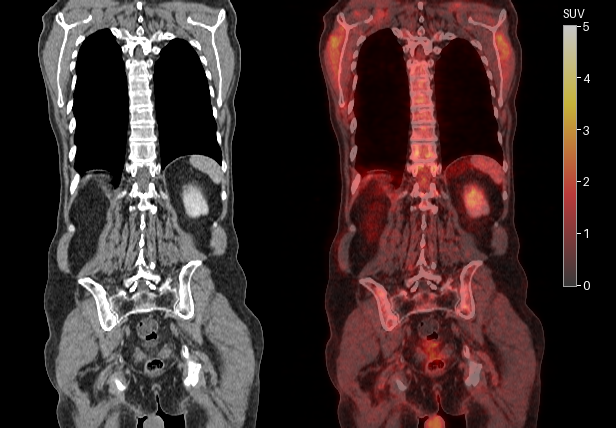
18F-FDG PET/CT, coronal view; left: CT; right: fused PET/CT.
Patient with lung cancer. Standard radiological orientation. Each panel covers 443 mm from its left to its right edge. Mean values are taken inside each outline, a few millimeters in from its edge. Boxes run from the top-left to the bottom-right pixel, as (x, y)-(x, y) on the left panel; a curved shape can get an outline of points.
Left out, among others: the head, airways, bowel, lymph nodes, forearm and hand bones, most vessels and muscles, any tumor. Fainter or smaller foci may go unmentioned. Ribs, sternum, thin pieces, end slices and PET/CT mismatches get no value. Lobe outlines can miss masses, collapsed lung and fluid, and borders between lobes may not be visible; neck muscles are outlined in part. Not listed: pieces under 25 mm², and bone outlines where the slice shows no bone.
The plane lies in the back part of the trunk.
Left kidney, (182, 186)-(207, 217), SUVmean 2.1. The liver is at (84, 176)-(87, 179). The left lower lobe is at (153, 45)-(220, 168), SUVmean 0.3. Right lower lobe, (73, 69)-(127, 181), SUVmean 0.3. Left upper lobe at outline (173, 39) (180, 39) (187, 43) (197, 56) (199, 65) (202, 68) (196, 67) (189, 61) (184, 47) (180, 44) (168, 46). The right upper lobe is at (74, 30)-(122, 97), SUVmean 0.3. Spleen (189, 154)-(221, 183): SUVmean 1.6. Left deep back muscles, (146, 203)-(178, 264) and (143, 9)-(163, 35), SUVmean 0.7. Right deep back muscles, (107, 208)-(137, 281) and (117, 9)-(136, 33), SUVmean 0.7. Left gluteus maximus (204, 295)-(252, 416): SUVmean 0.7. Right gluteus maximus, (57, 310)-(106, 427), SUVmean 0.8. The left gluteus medius is at (192, 268)-(213, 318), SUVmean 0.8. Right gluteus medius, (77, 295)-(98, 329), SUVmean 0.7. Left ilium (176, 259)-(199, 318): SUVmean 1.4. Left ischium, (184, 362)-(199, 386), SUVmean 0.5. The left hip bone is at (182, 345)-(187, 358). The right ilium is at outline (80, 278) (89, 278) (101, 285) (105, 291) (108, 309) (115, 317) (115, 324) (112, 328) (102, 328) (96, 300) (92, 293) (78, 281), SUVmean 1.4. Right ischium: (115, 379)-(124, 389). The sacrum is at (109, 278)-(178, 322) and (146, 282)-(155, 288) and (129, 282)-(136, 292), SUVmean 0.8. The left scapula is at outline (221, 9) (222, 9) (222, 10) (224, 11) (224, 16) (222, 19) (222, 22) (218, 24) (217, 27) (215, 28) (213, 32) (213, 42) (214, 43) (214, 46) (216, 49) (216, 53) (217, 54) (217, 61) (218, 62) (218, 65) (219, 66) (219, 72) (220, 73) (220, 104) (217, 104) (217, 98) (218, 97) (218, 90) (219, 89) (219, 73) (218, 72) (218, 69) (217, 68) (217, 60) (215, 57) (215, 53) (214, 52) (214, 49) (212, 46) (212, 36) (211, 35) (211, 32) (210, 30) (209, 29) (207, 29) (206, 27) (201, 27) (199, 23) (195, 23) (194, 25) (192, 25) (192, 24) (189, 22) (189, 19) (190, 19) (190, 20) (192, 21) (193, 23) (200, 23) (201, 24) (205, 24) (206, 26) (213, 26) (214, 24) (215, 24) (217, 22) (218, 15). The right scapula is at outline (59, 13) (61, 13) (65, 24) (72, 24) (77, 19) (80, 21) (85, 17) (88, 19) (89, 17) (89, 22) (77, 22) (67, 30) (59, 60) (58, 85) (61, 92) (61, 106) (58, 104) (57, 68) (65, 30) (56, 20) (56, 15), SUVmean 1.4. The vertebrae (parts of 17 levels) are at (137, 2)-(141, 8) and (138, 17)-(141, 22) and (137, 26)-(142, 35) and (120, 28)-(150, 46) and (153, 32)-(161, 40) and (127, 45)-(133, 55) and (142, 47)-(150, 53) and (132, 60)-(136, 63) and (128, 62)-(148, 78) and (129, 79)-(150, 93) and (129, 94)-(152, 108) and (130, 109)-(153, 123) and (129, 126)-(155, 140) and (129, 143)-(155, 160) and (131, 163)-(136, 175) and (147, 163)-(155, 175) and (149, 182)-(158, 198) and (129, 184)-(136, 196) and (138, 193)-(150, 209) and (129, 206)-(131, 209) and (151, 206)-(155, 213) and (140, 214)-(144, 228) and (139, 235)-(143, 247) and (135, 250)-(144, 264) and (149, 263)-(152, 267) and outline (139, 267) (151, 276) (158, 276) (157, 281) (153, 281) (147, 277) (142, 277) (141, 275) (126, 286) (126, 280) (136, 276), SUVmean 1.7. The right ribs are at (110, 28)-(119, 37) and (76, 36)-(83, 46) and (122, 45)-(127, 52) and (72, 51)-(75, 57) and (126, 60)-(128, 67) and (70, 62)-(73, 70) and (72, 75)-(75, 89) and (67, 99)-(72, 114) and (70, 118)-(75, 132) and (70, 146)-(75, 160) and (126, 165)-(128, 170) and (71, 173)-(78, 192) and (69, 225)-(73, 230). The left ribs are at (161, 32)-(174, 38) and (189, 41)-(199, 50) and (151, 47)-(159, 53) and (200, 56)-(205, 65) and (147, 58)-(151, 67) and (205, 71)-(209, 78) and (209, 86)-(213, 97) and (212, 107)-(216, 117) and (217, 131)-(220, 144) and (222, 160)-(225, 170) and (156, 165)-(159, 172) and (222, 191)-(225, 198).